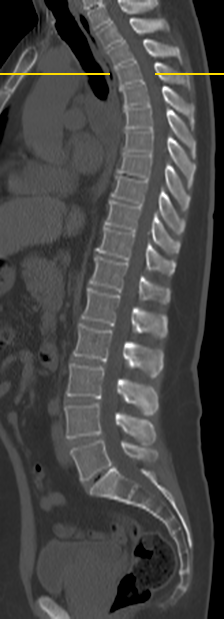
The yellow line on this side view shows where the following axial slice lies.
The line runs through the body of T4.
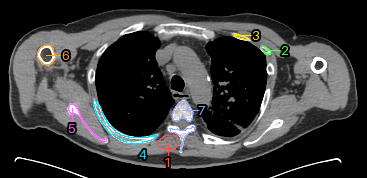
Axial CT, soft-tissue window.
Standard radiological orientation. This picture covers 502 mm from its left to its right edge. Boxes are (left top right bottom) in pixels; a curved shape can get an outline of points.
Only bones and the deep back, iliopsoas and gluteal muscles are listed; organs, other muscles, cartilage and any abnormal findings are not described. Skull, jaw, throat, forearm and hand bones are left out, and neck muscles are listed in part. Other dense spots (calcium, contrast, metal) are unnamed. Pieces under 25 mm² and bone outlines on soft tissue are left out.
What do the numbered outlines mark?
1: right deep back muscles
2: left 3rd rib
3: left 2nd rib
4: right 5th rib
5: right scapula
6: right humerus
7: T4 vertebra
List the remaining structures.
Part of T5: (170 126 176 128)
Left 4th rib: (266 64 273 73)
Left 5th rib: (203 134 229 143) and (260 89 268 117)
Right 2nd rib: (120 23 142 34)
Right 3rd rib: (97 44 106 55)
Right 4th rib: (89 69 94 81)
Sternum: (159 23 206 36)
Left humerus: (311 57 326 73)
Left scapula: (244 119 282 144)
Left deep back muscles: (186 135 206 151)